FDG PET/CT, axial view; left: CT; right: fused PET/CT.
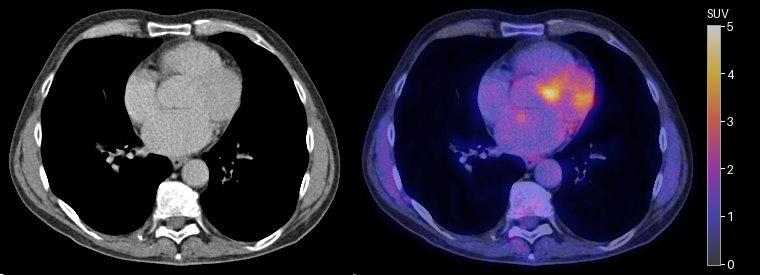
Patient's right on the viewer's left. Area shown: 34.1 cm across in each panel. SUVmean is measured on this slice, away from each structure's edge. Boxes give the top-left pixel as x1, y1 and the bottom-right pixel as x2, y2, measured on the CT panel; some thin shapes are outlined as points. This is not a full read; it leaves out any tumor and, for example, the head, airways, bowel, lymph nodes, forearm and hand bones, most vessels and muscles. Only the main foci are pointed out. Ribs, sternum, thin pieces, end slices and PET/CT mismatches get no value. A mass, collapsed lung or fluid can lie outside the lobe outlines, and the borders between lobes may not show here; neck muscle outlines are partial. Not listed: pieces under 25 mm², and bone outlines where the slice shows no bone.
Chest.
| Structure | Location | Uptake |
|---|---|---|
| left lower lobe | x1=200 y1=110 x2=307 y2=240 | SUVmean 0.3 |
| right lower lobe | x1=42 y1=116 x2=171 y2=234 | SUVmean 0.3 |
| right middle lobe | x1=42 y1=36 x2=161 y2=126 | SUVmean 0.2 |
| left upper lobe | x1=211 y1=32 x2=302 y2=142 | SUVmean 0.2 |
| myocardium | x1=188 y1=64 x2=245 y2=128 | SUVmean 2.6 |
| left atrium | x1=143 y1=109 x2=211 y2=155 | SUVmean 1.5 |
| right atrium | x1=120 y1=69 x2=158 y2=123 | SUVmean 1.3 |
| left ventricle | x1=180 y1=79 x2=233 y2=122 | SUVmean 2.6 |
| right ventricle | x1=157 y1=41 x2=224 y2=80 | SUVmean 1.2 |
| aorta | x1=182 y1=159 x2=208 y2=186 and x1=157 y1=84 x2=179 y2=106 | SUVmean 1.4 |
| left deep back muscles | x1=183 y1=238 x2=228 y2=255 | SUVmean 0.8 |
| right deep back muscles | x1=134 y1=238 x2=173 y2=255 | SUVmean 1.3 |
| sternum | x1=147 y1=23 x2=191 y2=35 | - |
| vertebra | x1=157 y1=183 x2=198 y2=218 and x1=155 y1=227 x2=198 y2=242 | SUVmean 1.4 |
| right ribs | x1=42 y1=76 x2=51 y2=97 and x1=35 y1=124 x2=41 y2=146 and x1=40 y1=167 x2=48 y2=189 and x1=60 y1=201 x2=101 y2=239 | - |
| left ribs | x1=252 y1=35 x2=273 y2=52 and x1=294 y1=81 x2=305 y2=103 and x1=306 y1=129 x2=311 y2=151 and x1=299 y1=175 x2=308 y2=197 and x1=196 y1=212 x2=201 y2=224 and x1=246 y1=230 x2=279 y2=249 | - |